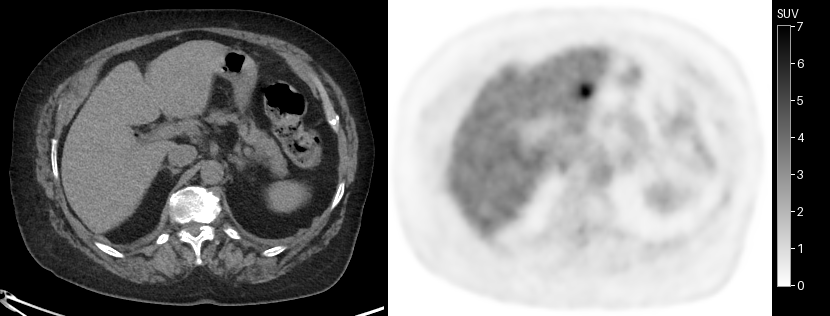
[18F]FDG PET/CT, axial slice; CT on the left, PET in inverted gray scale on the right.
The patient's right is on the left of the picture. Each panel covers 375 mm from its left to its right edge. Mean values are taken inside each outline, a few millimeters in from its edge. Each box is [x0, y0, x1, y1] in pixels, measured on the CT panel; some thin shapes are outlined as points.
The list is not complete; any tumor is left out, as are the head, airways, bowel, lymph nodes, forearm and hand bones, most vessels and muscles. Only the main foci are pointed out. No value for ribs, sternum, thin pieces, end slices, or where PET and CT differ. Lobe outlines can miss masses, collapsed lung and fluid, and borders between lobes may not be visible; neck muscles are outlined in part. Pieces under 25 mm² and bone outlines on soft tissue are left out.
Abdominal level.
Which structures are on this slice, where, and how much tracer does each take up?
| Structure | Location | Uptake |
|---|---|---|
| left adrenal | [229, 154, 247, 171] | - |
| right adrenal | [162, 166, 179, 176] | - |
| liver | [61, 40, 231, 233] | mean SUV 3.1 outside the focus |
| pancreas | [238, 124, 287, 176] and [208, 112, 237, 123] | mean SUV 1.1 |
| spleen | [265, 180, 310, 213] | mean SUV 1.8 |
| stomach with its contents | [217, 49, 256, 113] | mean SUV 1.7 |
| aorta | [200, 160, 222, 183] | mean SUV 2.6 |
| IVC | [168, 144, 196, 166] | mean SUV 2.3 |
| portal or splenic vein | [143, 123, 179, 139] and [245, 149, 250, 156] | - |
| left paraspinal muscles | [203, 241, 262, 275] | mean SUV 0.9 |
| right paraspinal muscles | [125, 245, 192, 278] | mean SUV 0.8 |
| vertebrae (parts of two levels) | [171, 187, 216, 215] and [177, 215, 214, 222] and outline 205,230 209,232 211,237 200,243 198,256 200,262 198,263 193,246 182,240 182,235 186,233 195,238 | mean SUV 1.6 |
| right ribs | [51, 140, 56, 177] and [156, 234, 167, 243] and [97, 244, 122, 257] | - |
| left ribs | [332, 184, 343, 207] and [226, 229, 239, 238] and [263, 247, 283, 255] | - |
A focus of increased uptake lies in the liver, at [189, 83, 203, 98]; peak above the display maximum of SUV 7.